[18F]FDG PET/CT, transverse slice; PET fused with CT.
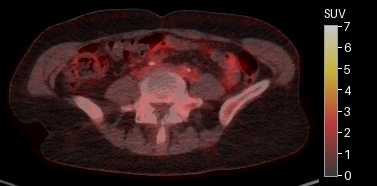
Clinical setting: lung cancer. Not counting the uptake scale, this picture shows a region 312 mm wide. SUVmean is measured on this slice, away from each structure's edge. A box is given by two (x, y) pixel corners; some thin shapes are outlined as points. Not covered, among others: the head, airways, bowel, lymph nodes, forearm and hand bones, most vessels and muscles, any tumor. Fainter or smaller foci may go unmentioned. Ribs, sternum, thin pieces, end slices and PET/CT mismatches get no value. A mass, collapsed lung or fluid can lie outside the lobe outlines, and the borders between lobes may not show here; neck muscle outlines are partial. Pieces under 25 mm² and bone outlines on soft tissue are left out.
Level of the iliac crests.
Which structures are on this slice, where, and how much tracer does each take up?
Outlined structures:
- Left common iliac artery: (179, 65)-(193, 73)
- Right common iliac artery: (148, 56)-(160, 65)
- Left iliac vein: (158, 63)-(183, 74)
- Right iliac vein: (139, 67)-(149, 76)
- Left deep back muscles: (168, 123)-(218, 152); SUVmean 0.6
- Right deep back muscles: (101, 120)-(155, 153); SUVmean 0.7
- Left psoas: (191, 74)-(221, 98); SUVmean 0.8
- Right psoas: (107, 76)-(136, 102); SUVmean 0.8
- Left ilium: outline (264, 80) (269, 81) (267, 86) (246, 100) (223, 125) (219, 118) (222, 105); SUVmean 1.3
- Right ilium: (73, 96)-(102, 122)
- Vertebrae (parts of two levels): (121, 74)-(201, 122) and (145, 112)-(155, 122) and (168, 112)-(180, 122) and (158, 132)-(163, 141); SUVmean 1.6